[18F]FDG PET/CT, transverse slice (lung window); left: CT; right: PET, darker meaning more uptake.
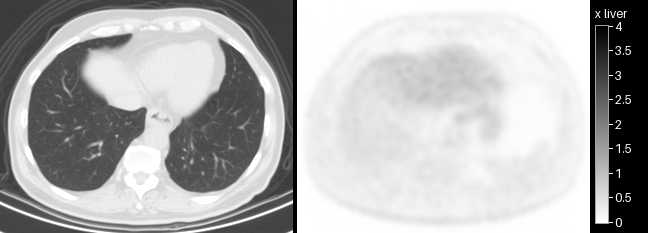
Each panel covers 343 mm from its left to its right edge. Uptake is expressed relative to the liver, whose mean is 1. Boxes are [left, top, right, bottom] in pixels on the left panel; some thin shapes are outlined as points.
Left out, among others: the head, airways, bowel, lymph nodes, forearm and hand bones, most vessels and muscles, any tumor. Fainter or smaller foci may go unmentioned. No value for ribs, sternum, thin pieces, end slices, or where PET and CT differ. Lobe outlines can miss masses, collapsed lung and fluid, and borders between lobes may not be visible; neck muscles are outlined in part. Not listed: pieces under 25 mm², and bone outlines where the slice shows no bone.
Level of the lung bases and upper abdomen.
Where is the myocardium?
At [169, 42, 216, 111].
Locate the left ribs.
At [231, 41, 243, 52] and [260, 77, 269, 92] and [264, 116, 269, 134] and [246, 154, 260, 175] and [192, 196, 218, 203].
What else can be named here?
Aorta: [144, 125, 168, 148]; mean uptake 0.4 times the liver's
Right lower lobe: [27, 54, 146, 190]; mean uptake 0.4 times the liver's
Right middle lobe: [54, 34, 131, 59]
Inferior vena cava: [114, 92, 141, 110]; mean uptake 0.8 times the liver's
Vertebrae (parts of two levels): [124, 146, 157, 172] and [125, 173, 134, 182] and [146, 176, 156, 182] and [126, 180, 156, 197]
Right ribs: [57, 41, 72, 52] and [30, 70, 39, 83] and [21, 110, 26, 127] and [25, 146, 33, 163] and [51, 187, 76, 199]
Right ventricle: [140, 44, 191, 88]; mean uptake 0.8 times the liver's
Liver: [90, 58, 132, 94]
Left ventricle: [193, 48, 209, 80]
Left deep back muscles: [145, 191, 187, 210]; mean uptake 0.2 times the liver's
Left upper lobe: [219, 39, 260, 88]; mean uptake 0.1 times the liver's
Right deep back muscles: [89, 189, 135, 209]; mean uptake 0.2 times the liver's
Left lower lobe: [165, 86, 264, 192]; mean uptake 0.2 times the liver's